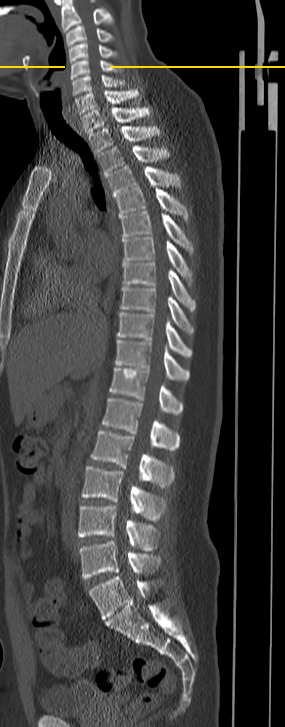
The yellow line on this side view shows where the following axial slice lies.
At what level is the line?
The slice is at C5.
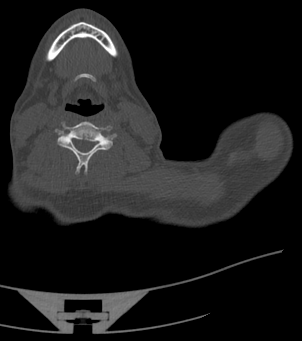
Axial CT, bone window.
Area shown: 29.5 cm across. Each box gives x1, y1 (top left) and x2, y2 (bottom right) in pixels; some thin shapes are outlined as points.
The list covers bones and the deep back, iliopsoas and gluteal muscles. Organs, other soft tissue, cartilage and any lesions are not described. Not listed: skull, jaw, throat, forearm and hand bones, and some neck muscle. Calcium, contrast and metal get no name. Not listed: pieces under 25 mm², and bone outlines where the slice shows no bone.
| Structure | Location |
|---|---|
| C5 vertebra | outline 62,123 67,127 81,123 110,126 109,131 102,129 100,134 104,138 113,133 117,135 109,148 98,149 89,156 86,171 82,165 78,172 78,156 72,149 58,143 56,129 63,130 65,135 70,132 |
| left deep back muscles (part) | x1=95 y1=164 x2=106 y2=177 |